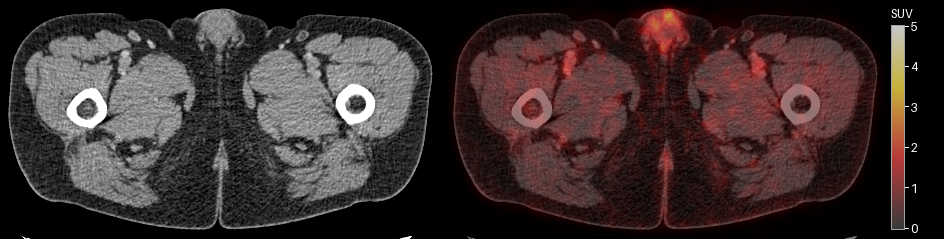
FDG PET/CT, axial slice; left: CT; right: fused PET/CT.
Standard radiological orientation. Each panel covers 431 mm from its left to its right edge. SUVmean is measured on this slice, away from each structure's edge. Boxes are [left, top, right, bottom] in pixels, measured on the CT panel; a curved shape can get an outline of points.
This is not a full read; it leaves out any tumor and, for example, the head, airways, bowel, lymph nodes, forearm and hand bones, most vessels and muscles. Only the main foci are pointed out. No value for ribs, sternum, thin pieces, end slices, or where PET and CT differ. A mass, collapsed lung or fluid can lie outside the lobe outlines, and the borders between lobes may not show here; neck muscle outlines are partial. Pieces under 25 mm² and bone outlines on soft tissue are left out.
Level of the upper thighs, below the pelvic bones.
| Structure | Location | Uptake |
|---|---|---|
| left gluteus maximus | [301, 138, 365, 194] | SUVmean 0.5 |
| right gluteus maximus | [70, 144, 148, 200] | SUVmean 0.5 |
| left femur | [336, 84, 374, 123] | SUVmean 0.5 |
| right femur | [67, 88, 106, 127] | SUVmean 0.8 |